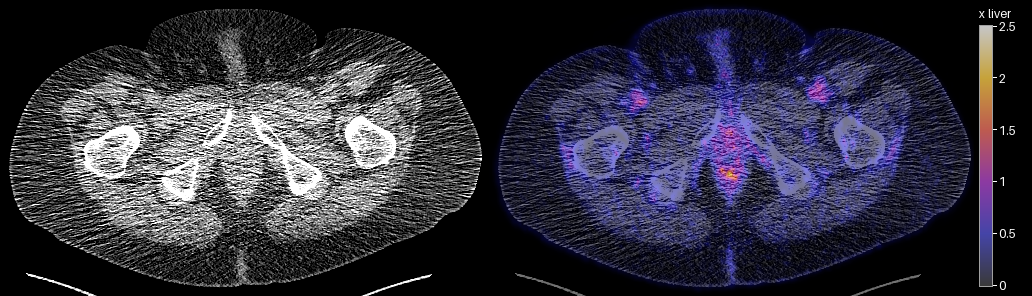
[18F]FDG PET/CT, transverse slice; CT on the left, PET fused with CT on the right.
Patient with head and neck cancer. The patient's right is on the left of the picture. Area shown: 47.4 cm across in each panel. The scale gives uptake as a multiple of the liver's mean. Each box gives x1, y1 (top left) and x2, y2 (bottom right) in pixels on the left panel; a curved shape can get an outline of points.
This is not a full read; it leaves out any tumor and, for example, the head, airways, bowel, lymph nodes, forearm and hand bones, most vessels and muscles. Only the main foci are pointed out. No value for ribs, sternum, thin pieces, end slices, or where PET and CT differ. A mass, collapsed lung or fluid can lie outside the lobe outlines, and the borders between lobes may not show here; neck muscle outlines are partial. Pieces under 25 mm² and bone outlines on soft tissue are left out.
Pelvic level.
Structures:
Left gluteus maximus: x1=269 y1=172 x2=397 y2=241; mean uptake 0.2 times the liver's
Right gluteus maximus: x1=85 y1=180 x2=218 y2=244; mean uptake 0.2 times the liver's
Left iliopsoas: x1=344 y1=108 x2=357 y2=119
Right iliopsoas: x1=121 y1=111 x2=137 y2=124
Left inferior pubic (ischiopubic) ramus and ischium: outline 251,110 269,125 293,155 319,170 320,180 309,193 297,195 292,191 282,163 255,131 249,118; mean uptake 0.3 times the liver's
Right ischium: x1=162 y1=157 x2=199 y2=202; mean uptake 0.3 times the liver's
Right pubic bone: x1=203 y1=108 x2=233 y2=148; mean uptake 0.4 times the liver's
Left femur: x1=344 y1=116 x2=395 y2=167; mean uptake 0.3 times the liver's
Right femur: x1=82 y1=125 x2=139 y2=178; mean uptake 0.3 times the liver's